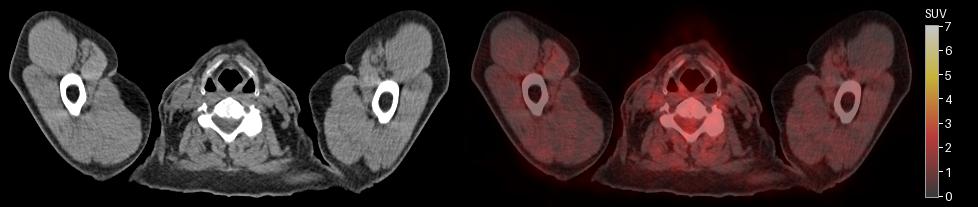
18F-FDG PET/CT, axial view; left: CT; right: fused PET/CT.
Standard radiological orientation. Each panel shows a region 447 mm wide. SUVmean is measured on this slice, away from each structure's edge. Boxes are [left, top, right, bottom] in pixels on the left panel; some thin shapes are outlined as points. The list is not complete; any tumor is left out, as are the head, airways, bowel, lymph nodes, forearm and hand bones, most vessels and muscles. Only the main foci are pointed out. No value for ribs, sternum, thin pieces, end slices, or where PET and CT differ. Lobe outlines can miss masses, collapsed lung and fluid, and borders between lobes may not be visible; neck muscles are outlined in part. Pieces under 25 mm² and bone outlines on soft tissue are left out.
The slice passes through the middle of the neck.
[{"structure": "left humerus", "location": "[373, 80, 398, 123]", "uptake": "mean SUV 0.9"}, {"structure": "right humerus", "location": "[60, 73, 85, 115]", "uptake": "mean SUV 0.6"}, {"structure": "cervical vertebra", "location": "[214, 99, 244, 116] and [199, 103, 206, 112] and outline 251,105 258,111 261,122 258,132 253,135 240,130 227,141 215,129 202,126 199,122 200,116 209,116 222,133 230,134 242,124 245,117 253,119 250,113 248,115", "uptake": "mean SUV 2.1"}]